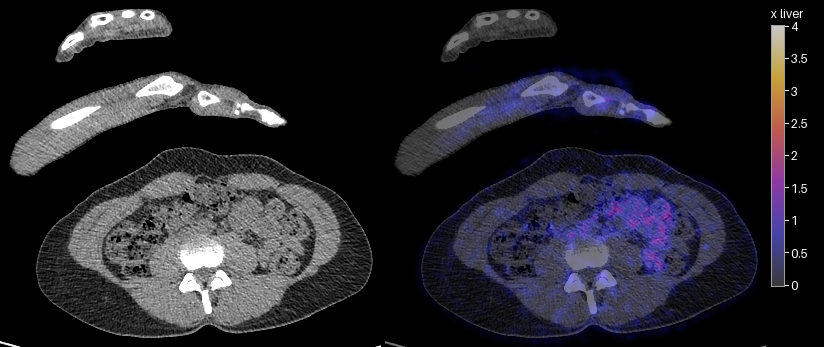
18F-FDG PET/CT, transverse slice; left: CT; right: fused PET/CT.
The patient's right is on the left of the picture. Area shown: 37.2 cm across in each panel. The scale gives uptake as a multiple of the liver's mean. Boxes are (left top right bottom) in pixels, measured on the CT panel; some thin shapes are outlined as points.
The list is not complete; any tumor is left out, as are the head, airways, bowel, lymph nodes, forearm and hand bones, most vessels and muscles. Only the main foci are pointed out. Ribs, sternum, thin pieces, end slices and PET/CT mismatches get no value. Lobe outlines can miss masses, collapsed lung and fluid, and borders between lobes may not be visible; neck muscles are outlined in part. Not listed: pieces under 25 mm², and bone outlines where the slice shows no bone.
Abdominal level.
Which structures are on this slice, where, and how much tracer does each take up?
Outlined structures:
- Left paraspinal muscles: (215 279 277 321); about 0.2 x liver
- Right paraspinal muscles: (136 287 201 324); about 0.2 x liver
- Left psoas muscle: (224 234 255 269); about 0.2 x liver
- Right psoas muscle: (150 237 180 276); about 0.2 x liver
- Vertebrae (parts of two levels): (181 250 221 269) and (216 270 231 284) and (179 274 192 290) and (212 277 224 289) and (185 280 200 290) and (202 290 211 312)